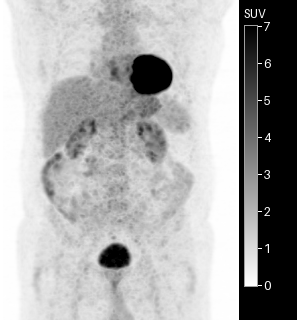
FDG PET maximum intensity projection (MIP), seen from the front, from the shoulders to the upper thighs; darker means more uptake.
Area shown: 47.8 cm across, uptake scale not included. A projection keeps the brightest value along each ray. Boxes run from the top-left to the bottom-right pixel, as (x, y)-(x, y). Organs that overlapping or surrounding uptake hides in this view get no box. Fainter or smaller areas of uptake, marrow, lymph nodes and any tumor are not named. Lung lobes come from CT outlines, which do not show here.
[{"structure": "heart", "location": "(91, 53)-(172, 102)", "uptake": "peak above SUV 7, the top of the scale"}, {"structure": "liver", "location": "(39, 76)-(151, 161)", "uptake": "projected value about SUV 2.8"}, {"structure": "spleen", "location": "(139, 89)-(192, 138)", "uptake": "projected value about SUV 2.1"}, {"structure": "right kidney", "location": "(60, 116)-(100, 162)", "uptake": "peak SUV 5.7 in this picture"}, {"structure": "left kidney", "location": "(132, 118)-(170, 165)", "uptake": "peak SUV 5.9 in this picture"}, {"structure": "urinary bladder", "location": "(96, 242)-(131, 270)", "uptake": "peak above SUV 7, the top of the scale"}]
Further areas of uptake project over the abdomen or pelvis at (46, 188)-(52, 195) and (54, 152)-(60, 158); highest among them: peak SUV 5.1 in this picture.